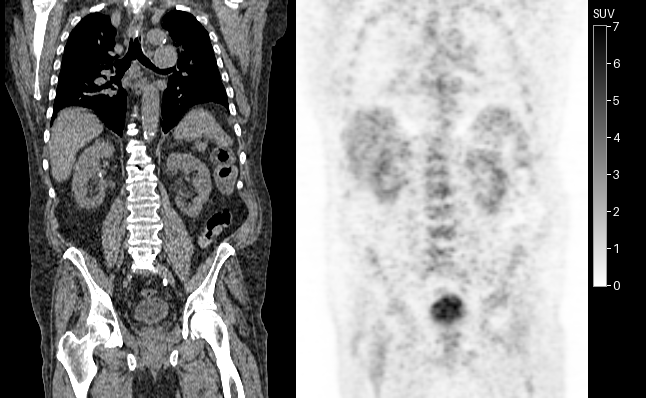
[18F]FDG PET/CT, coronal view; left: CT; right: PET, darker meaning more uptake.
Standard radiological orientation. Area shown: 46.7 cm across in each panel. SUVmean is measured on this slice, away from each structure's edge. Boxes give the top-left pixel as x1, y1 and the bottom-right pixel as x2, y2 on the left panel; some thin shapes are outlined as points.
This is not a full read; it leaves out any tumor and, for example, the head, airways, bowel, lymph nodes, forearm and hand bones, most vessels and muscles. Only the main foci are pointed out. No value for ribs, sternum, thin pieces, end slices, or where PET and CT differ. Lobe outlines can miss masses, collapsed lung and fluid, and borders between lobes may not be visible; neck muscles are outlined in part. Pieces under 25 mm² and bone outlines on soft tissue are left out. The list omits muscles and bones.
The plane lies in the back part of the trunk.
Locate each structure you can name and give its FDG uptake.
Outlined structures:
- Urinary bladder: x1=134 y1=304 x2=167 y2=322; peak SUV 6.5 in this picture
- Left kidney: x1=166 y1=152 x2=210 y2=215; SUVmean about 2.6
- Right kidney: x1=71 y1=139 x2=114 y2=207; SUVmean about 2.5
- Liver: x1=49 y1=109 x2=101 y2=181; SUVmean about 2.1
- Left lower lobe: x1=161 y1=75 x2=227 y2=132; SUVmean about 0.6
- Right lower lobe: x1=51 y1=66 x2=125 y2=136; SUVmean about 0.5
- Left upper lobe: x1=161 y1=9 x2=218 y2=80; SUVmean about 0.6
- Right upper lobe: x1=61 y1=13 x2=116 y2=68; SUVmean about 0.6
- Pancreas: x1=195 y1=143 x2=205 y2=151
- Spleen: x1=173 y1=109 x2=231 y2=145; SUVmean about 1.8
- Aorta: x1=141 y1=84 x2=158 y2=140 and x1=147 y1=30 x2=165 y2=44; SUVmean about 1.9
- Left iliac vein: x1=158 y1=265 x2=174 y2=286; SUVmean about 1.9
- Pulmonary artery: x1=155 y1=47 x2=176 y2=67; SUVmean about 1.8